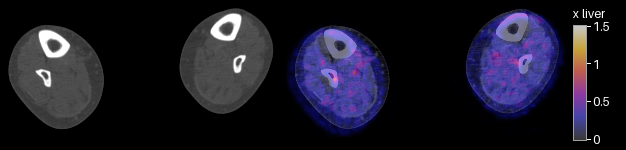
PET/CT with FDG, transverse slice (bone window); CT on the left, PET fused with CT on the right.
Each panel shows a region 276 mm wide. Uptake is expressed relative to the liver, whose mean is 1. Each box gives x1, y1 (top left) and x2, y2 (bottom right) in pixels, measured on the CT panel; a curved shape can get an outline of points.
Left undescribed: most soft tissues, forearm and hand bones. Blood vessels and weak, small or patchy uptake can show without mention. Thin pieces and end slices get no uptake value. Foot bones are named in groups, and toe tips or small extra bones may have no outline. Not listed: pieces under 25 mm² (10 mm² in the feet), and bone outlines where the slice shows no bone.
The slice passes through the lower legs.
The left fibula is at x1=232 y1=54 x2=245 y2=73. Right fibula at x1=35 y1=68 x2=51 y2=87. The left tibia is at x1=210 y1=12 x2=242 y2=42, mean uptake 0.1 times the liver's. The right tibia is at x1=37 y1=29 x2=69 y2=59, mean uptake 0.1 times the liver's.